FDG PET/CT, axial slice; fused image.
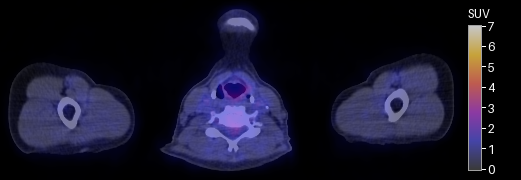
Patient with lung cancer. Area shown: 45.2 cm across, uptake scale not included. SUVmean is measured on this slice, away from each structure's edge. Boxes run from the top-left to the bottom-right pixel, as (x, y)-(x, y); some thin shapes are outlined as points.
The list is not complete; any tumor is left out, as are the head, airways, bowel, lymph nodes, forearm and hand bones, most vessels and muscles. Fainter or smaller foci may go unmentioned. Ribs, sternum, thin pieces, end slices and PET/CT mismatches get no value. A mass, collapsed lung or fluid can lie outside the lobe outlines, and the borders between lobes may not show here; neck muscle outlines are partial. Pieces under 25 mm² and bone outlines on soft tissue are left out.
The slice passes through the middle of the neck.
Structures:
- Left paraspinal muscles (part): (240, 142)-(251, 152)
- Left humerus: (385, 89)-(408, 122); mean SUV 0.6
- Right humerus: (58, 97)-(80, 128); mean SUV 0.7
- Cervical vertebra: (206, 107)-(260, 150); mean SUV 1.7